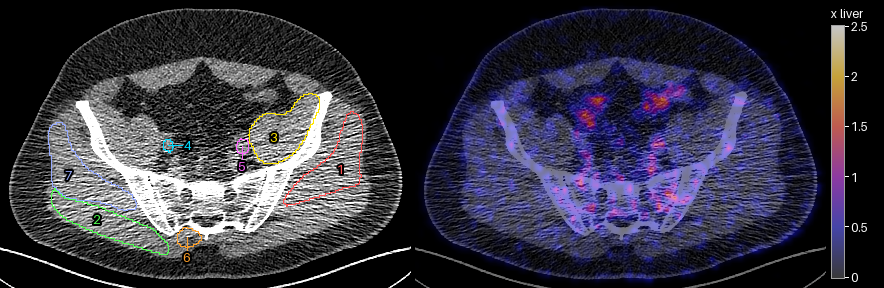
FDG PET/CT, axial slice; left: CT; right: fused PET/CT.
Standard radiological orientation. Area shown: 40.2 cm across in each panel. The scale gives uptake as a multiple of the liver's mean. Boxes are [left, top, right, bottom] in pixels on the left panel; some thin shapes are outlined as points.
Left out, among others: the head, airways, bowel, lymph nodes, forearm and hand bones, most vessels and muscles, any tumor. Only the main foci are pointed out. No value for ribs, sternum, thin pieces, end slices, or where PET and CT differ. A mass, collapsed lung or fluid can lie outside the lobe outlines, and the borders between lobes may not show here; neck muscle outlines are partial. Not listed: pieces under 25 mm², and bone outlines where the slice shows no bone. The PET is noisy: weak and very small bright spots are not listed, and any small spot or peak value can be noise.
Pelvic level.
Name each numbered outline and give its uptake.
1: left gluteus medius, mean uptake 0.2 times the liver's
2: right gluteus maximus, mean uptake 0.2 times the liver's
3: left iliopsoas, mean uptake 0.2 times the liver's
4: right iliac vein
5: left iliac vein
6: right deep back muscles, mean uptake 0.2 times the liver's
7: right gluteus medius, mean uptake 0.2 times the liver's
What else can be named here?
Left iliac artery: [240, 133, 247, 138]
Right iliac artery: [160, 131, 168, 140]
Left deep back muscles: [217, 230, 241, 247]; mean uptake 0.2 times the liver's
Left gluteus maximus: outline 357,185 364,188 364,200 349,215 273,246 262,249 253,246 254,238 268,225 294,211 333,201; mean uptake 0.2 times the liver's
Left gluteus minimus: outline 331,102 341,105 345,111 338,140 324,160 305,167 306,161 319,149 323,119; mean uptake 0.3 times the liver's
Right gluteus minimus: outline 71,113 81,121 91,150 115,171 116,177 89,166 72,149 66,129 66,118; mean uptake 0.2 times the liver's
Right iliopsoas: [96, 105, 159, 167]; mean uptake 0.2 times the liver's
Left ilium: outline 325,91 332,94 332,100 322,119 318,149 290,173 267,218 256,229 245,232 265,183 263,170 284,161 299,149 319,112 320,93; mean uptake 0.5 times the liver's
Right ilium: outline 79,101 88,102 105,144 123,162 150,174 148,181 164,211 172,231 170,234 151,223 122,174 94,152 88,125 76,107; mean uptake 0.5 times the liver's
Sacrum: [149, 171, 264, 240]; mean uptake 0.6 times the liver's